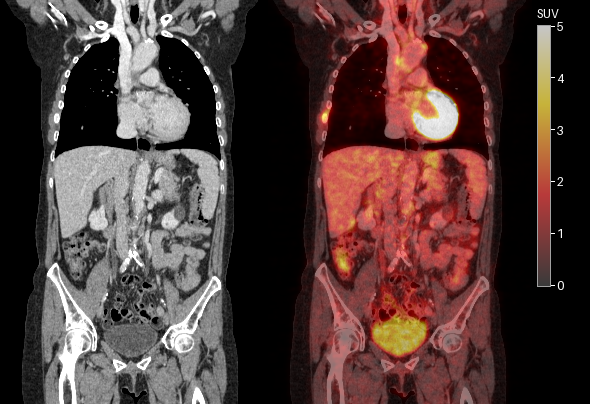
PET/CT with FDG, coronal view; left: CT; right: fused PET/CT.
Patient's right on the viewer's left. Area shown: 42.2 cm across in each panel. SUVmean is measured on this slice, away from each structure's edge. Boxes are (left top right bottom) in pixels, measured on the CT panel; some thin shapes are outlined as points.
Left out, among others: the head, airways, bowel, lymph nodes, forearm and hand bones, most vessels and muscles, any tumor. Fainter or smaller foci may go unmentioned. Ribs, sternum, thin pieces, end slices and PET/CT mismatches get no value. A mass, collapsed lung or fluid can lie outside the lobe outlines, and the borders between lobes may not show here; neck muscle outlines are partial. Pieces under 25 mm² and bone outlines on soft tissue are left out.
The plane lies in the middle of the trunk.
[{"structure": "urinary bladder", "location": "(104 324 156 356)", "uptake": "peak SUV 4.3 in this picture"}, {"structure": "left kidney", "location": "(161 209 177 228)"}, {"structure": "right kidney", "location": "(89 207 107 229)"}, {"structure": "liver", "location": "(54 145 119 238) and (125 149 135 167)", "uptake": "SUVmean about 2.0"}, {"structure": "left lower lobe", "location": "(156 128 219 158)", "uptake": "SUVmean about 0.3, well below the liver"}, {"structure": "right lower lobe", "location": "(54 92 135 156)", "uptake": "SUVmean about 0.4, well below the liver"}, {"structure": "right middle lobe", "location": "(65 80 116 110)", "uptake": "SUVmean about 0.6, well below the liver"}, {"structure": "left upper lobe", "location": "(156 36 215 131)", "uptake": "SUVmean about 0.5, well below the liver"}, {"structure": "right upper lobe", "location": "(68 38 118 83)", "uptake": "SUVmean about 0.5, well below the liver"}, {"structure": "pancreas", "location": "(158 170 177 198)", "uptake": "SUVmean about 2.1, similar to the liver"}, {"structure": "spleen", "location": "outline 172,149 200,150 210,155 217,162 215,164 218,177 217,200 210,218 204,217 201,212 205,190 197,174 199,164 191,161 180,151 177,153 167,151", "uptake": "SUVmean about 1.8, similar to the liver"}, {"structure": "stomach", "location": "(154 152 174 168)", "uptake": "SUVmean about 2.8, above the liver"}, {"structure": "left thyroid lobe", "location": "(138 0 143 13)"}, {"structure": "right thyroid lobe", "location": "(126 0 127 5)"}, {"structure": "myocardium", "location": "outline 167,95 180,98 190,113 190,122 185,133 179,138 170,141 158,138 150,130 150,119 163,134 174,134 183,124 183,110 175,101 164,98", "uptake": "over SUV 5, where the scale ends"}, {"structure": "left atrium", "location": "(148 96 162 115)"}, {"structure": "right atrium", "location": "(117 94 145 126)", "uptake": "SUVmean about 1.6, below the liver"}, {"structure": "left ventricle", "location": "(152 99 182 133)", "uptake": "over SUV 5, where the scale ends"}, {"structure": "aorta", "location": "(132 160 147 215) and (132 42 156 71)", "uptake": "SUVmean about 1.8, similar to the liver"}, {"structure": "left common iliac artery", "location": "(133 252 143 266)"}, {"structure": "right common iliac artery", "location": "(120 252 132 271)"}, {"structure": "right iliac artery", "location": "(101 290 107 303)"}, {"structure": "left external iliac vein", "location": "(163 312 168 324)"}, {"structure": "right iliac vein", "location": "(96 306 102 317)"}, {"structure": "inferior vena cava", "location": "(114 149 128 253) and (117 121 135 138)", "uptake": "SUVmean about 1.5, below the liver"}, {"structure": "portal and splenic vein", "location": "(154 168 163 182) and (90 169 96 174)"}, {"structure": "pulmonary artery", "location": "(138 67 158 85)", "uptake": "SUVmean about 1.7, similar to the liver"}, {"structure": "left gluteus medius", "location": "(206 297 219 336)", "uptake": "SUVmean about 0.8"}, {"structure": "right gluteus medius", "location": "(42 280 53 347)", "uptake": "SUVmean about 0.7"}, {"structure": "left gluteus minimus", "location": "(200 297 213 341)", "uptake": "SUVmean about 0.7"}, {"structure": "right gluteus minimus", "location": "(52 287 63 339)", "uptake": "SUVmean about 0.6"}, {"structure": "left iliopsoas", "location": "(164 282 207 322) and (181 347 198 379)", "uptake": "SUVmean about 0.8"}, {"structure": "right iliopsoas", "location": "(62 260 107 317)", "uptake": "SUVmean about 0.8"}, {"structure": "left ilium and acetabulum", "location": "outline 213,276 219,280 220,287 207,299 196,320 194,330 192,332 181,332 171,348 164,346 161,340 166,330 171,325 180,323 185,319 197,300 202,296", "uptake": "SUVmean about 1.0"}, {"structure": "left pubic bone", "location": "(136 357 149 369)"}, {"structure": "right ilium and acetabulum", "location": "outline 54,263 57,265 60,279 67,292 88,317 94,328 97,340 94,350 91,349 92,340 90,342 83,332 70,332 66,329 66,314 62,298 56,284 47,275 48,270", "uptake": "SUVmean about 1.0"}, {"structure": "right pubic bone", "location": "(113 359 126 371)"}, {"structure": "left clavicle", "location": "(161 14 171 26)"}, {"structure": "right clavicle", "location": "(96 21 106 30)"}, {"structure": "left femur", "location": "(174 333 193 352) and (191 386 204 403)", "uptake": "SUVmean about 0.6"}, {"structure": "right femur", "location": "(59 328 90 403)", "uptake": "SUVmean about 0.8"}, {"structure": "right ribs", "location": "(101 34 108 41) and (84 44 89 50) and (73 57 77 62) and (65 70 69 76) and (61 85 65 91) and (58 101 62 107) and (54 114 58 121) and (54 131 57 140) and (51 150 53 159) and (49 177 52 187)"}, {"structure": "left ribs", "location": "(161 31 171 36) and (181 39 187 45) and (195 51 199 58) and (203 66 208 73) and (213 85 217 91) and (216 102 219 109) and (216 117 220 126) and (218 135 222 144) and (220 160 223 169) and (221 184 223 193)"}]
On PET there is increased uptake at (134 330 139 332), (134 340 140 349) and (145 338 147 342), in or next to the urinary bladder (highest among them: peak SUV 4.3 in this picture).
A focus of increased uptake lies in the chest, near the midline, next to the aorta, at (127 57 129 64); peak SUV 3.8 in this picture.